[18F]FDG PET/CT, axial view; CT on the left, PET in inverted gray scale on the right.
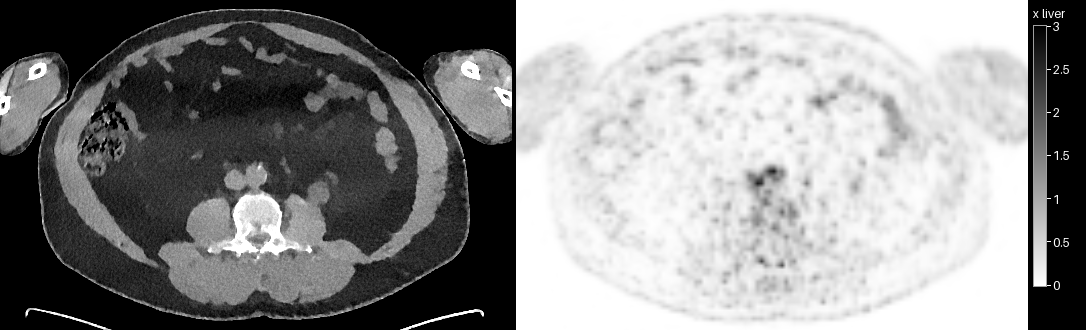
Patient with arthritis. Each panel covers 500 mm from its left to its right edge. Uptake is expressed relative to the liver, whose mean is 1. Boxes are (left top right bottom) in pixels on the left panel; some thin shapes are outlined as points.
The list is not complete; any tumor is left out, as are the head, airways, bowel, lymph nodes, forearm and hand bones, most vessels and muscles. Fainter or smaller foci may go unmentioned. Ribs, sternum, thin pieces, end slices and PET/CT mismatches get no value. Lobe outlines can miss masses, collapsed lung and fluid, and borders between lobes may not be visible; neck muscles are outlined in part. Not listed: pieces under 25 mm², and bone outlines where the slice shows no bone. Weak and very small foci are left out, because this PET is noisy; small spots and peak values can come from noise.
Abdominal level.
Aorta (245 165 266 184): mean uptake 1.6 times the liver's. Inferior vena cava, (224 170 244 189), mean uptake 1.3 times the liver's. Left deep back muscles, (266 253 348 299), mean uptake 0.3 times the liver's. The right deep back muscles are at (175 254 254 301), mean uptake 0.4 times the liver's. The left psoas is at (286 197 322 241), mean uptake 0.3 times the liver's. Right psoas (191 199 230 241): mean uptake 0.4 times the liver's. Vertebra outline 244,195 274,199 280,207 278,230 281,237 309,245 311,250 276,247 261,253 258,260 251,250 240,247 209,252 207,250 212,245 231,242 236,237 232,207: mean uptake 0.9 times the liver's.